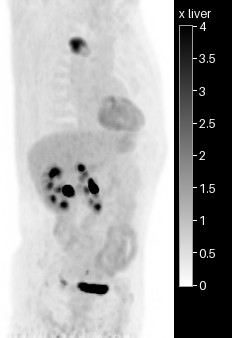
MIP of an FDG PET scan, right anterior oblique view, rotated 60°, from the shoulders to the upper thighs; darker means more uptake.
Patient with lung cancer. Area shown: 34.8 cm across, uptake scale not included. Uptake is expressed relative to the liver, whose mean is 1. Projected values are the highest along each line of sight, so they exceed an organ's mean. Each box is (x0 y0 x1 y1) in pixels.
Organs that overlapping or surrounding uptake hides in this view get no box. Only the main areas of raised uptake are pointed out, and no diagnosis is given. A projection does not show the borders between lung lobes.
[{"structure": "heart", "location": "(74 82 145 133)", "uptake": "peak uptake 1.9 times the liver's mean"}, {"structure": "left kidney", "location": "(71 159 104 218)", "uptake": "peak over 4 x liver, where the scale ends"}, {"structure": "right kidney", "location": "(35 162 77 215)", "uptake": "peak over 4 x liver, where the scale ends"}, {"structure": "urinary bladder", "location": "(71 279 113 300)", "uptake": "peak over 4 x liver, where the scale ends"}]
A focus of increased uptake lies in the right lung field, in or next to the right upper lobe, at (69 38 88 55); peak over 4 x liver, where the scale ends.